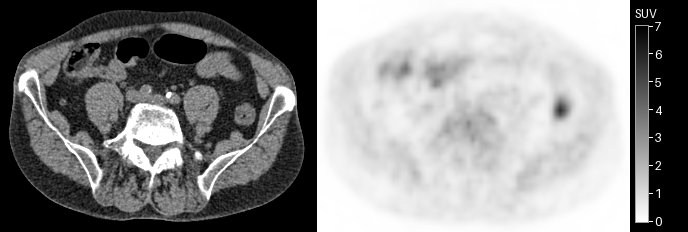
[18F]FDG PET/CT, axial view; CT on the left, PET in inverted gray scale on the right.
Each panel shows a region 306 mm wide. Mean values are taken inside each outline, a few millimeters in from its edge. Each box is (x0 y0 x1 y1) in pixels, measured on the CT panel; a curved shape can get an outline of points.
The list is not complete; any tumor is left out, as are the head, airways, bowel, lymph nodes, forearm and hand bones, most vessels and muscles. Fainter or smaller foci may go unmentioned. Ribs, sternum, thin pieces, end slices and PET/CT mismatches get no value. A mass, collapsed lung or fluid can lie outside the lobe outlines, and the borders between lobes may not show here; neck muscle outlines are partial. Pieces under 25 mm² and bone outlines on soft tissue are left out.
Pelvic level.
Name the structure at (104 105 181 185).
Vertebra, SUVmean 2.0.
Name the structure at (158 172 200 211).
Left deep back muscles, SUVmean 0.8.
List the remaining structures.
Right gluteus medius: outline 24,102 29,103 41,124 77,160 83,169 83,181 75,181 56,170 36,153 28,138 22,108; SUVmean 1.0
Left psoas: (184 86 217 131); SUVmean 1.0
Right common iliac vein: (125 89 140 102)
Right ilium: outline 28,68 37,72 41,104 50,119 71,142 94,154 101,169 94,193 78,157 68,150 61,137 42,118 35,103 19,88 19,77; SUVmean 1.2
Left common iliac artery: (167 92 180 104)
Right iliacus: outline 53,111 58,112 66,120 71,134 84,132 89,137 89,141 76,141 71,138 69,133 65,133 51,119 50,112
Left gluteus medius: outline 281,115 286,119 286,128 269,167 244,184 216,188 219,177 255,148; SUVmean 1.1
Right deep back muscles: (101 163 144 208); SUVmean 0.7
Left iliac vein: (144 94 167 105)
Right common iliac artery: (139 85 151 96)
Right psoas: (87 83 121 127); SUVmean 1.0
Left iliacus: (215 132 246 153) and (259 105 266 121); SUVmean 0.8
Left ilium: outline 278,85 286,86 294,94 291,110 282,111 251,148 239,154 218,174 207,199 199,188 198,177 219,155 244,148 255,138 264,124; SUVmean 1.2
There is also increased uptake at (239 103 248 115) (peak SUV 5.8 in this picture), outside the named organs.